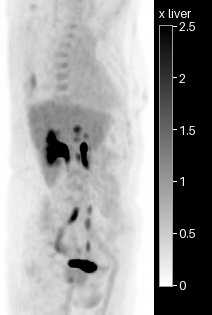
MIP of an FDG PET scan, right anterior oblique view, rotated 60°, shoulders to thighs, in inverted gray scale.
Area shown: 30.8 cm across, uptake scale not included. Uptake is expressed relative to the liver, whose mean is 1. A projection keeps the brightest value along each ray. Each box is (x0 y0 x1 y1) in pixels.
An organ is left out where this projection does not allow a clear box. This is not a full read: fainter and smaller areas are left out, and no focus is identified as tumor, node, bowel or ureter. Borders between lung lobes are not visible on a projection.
Liver, (26 100 112 188), projected value about 1.0 x the liver's mean. Left kidney, (67 117 98 175), peak above 2.5 times the liver's mean, the top of the scale. Right kidney, (36 120 71 175), peak above 2.5 times the liver's mean, the top of the scale. Urinary bladder, (67 257 100 275), peak above 2.5 times the liver's mean, the top of the scale.
Further areas of uptake project over the abdomen or pelvis at (70 209 77 220); peak above 2.5 times the liver's mean, the top of the scale.